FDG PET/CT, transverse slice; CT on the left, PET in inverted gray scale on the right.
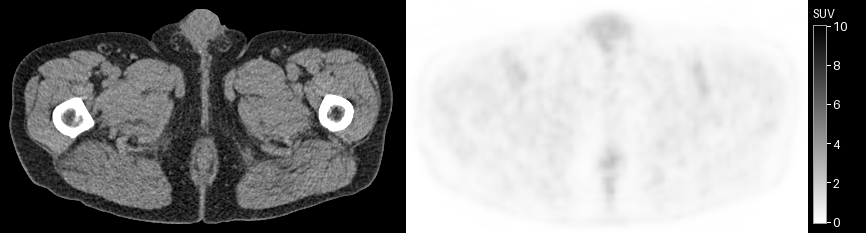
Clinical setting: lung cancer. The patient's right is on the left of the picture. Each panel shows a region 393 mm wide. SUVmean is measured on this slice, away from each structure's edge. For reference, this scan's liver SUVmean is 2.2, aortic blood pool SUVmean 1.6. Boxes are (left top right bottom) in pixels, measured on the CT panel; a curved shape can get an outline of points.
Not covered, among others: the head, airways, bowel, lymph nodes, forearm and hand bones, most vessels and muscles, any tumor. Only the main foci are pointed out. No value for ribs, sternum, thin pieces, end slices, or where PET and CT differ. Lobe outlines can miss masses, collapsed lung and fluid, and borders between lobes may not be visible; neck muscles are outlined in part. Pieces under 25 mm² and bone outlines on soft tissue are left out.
Level of the upper thighs, below the pelvic bones.
The left gluteus maximus is at (241 142 351 204), SUVmean about 0.5. The right gluteus maximus is at (61 144 168 206), SUVmean about 0.6. The left femur is at (319 94 353 131), SUVmean about 0.6. The right femur is at (53 97 93 137), SUVmean about 0.7.